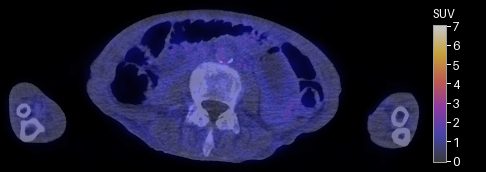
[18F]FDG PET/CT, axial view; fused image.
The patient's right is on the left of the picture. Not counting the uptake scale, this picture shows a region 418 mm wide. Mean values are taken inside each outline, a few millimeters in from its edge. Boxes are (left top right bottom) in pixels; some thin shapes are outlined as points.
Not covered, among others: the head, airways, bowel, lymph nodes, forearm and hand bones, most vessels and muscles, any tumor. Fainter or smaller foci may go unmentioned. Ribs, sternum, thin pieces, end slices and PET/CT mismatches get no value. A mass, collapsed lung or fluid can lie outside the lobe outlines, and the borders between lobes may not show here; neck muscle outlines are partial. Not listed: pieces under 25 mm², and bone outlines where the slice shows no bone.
Abdominal level.
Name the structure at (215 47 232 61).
Aorta.
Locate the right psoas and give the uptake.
At (152 67 189 104); SUVmean 1.0.
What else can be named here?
Left psoas: (245 74 257 110); SUVmean 0.7
Right deep back muscles: (150 119 201 155); SUVmean 0.8
Vertebrae (parts of two levels): (185 62 240 132) and (195 113 207 126) and (216 117 231 129) and (204 133 214 153); SUVmean 1.1
Left deep back muscles: (216 127 267 160); SUVmean 0.8